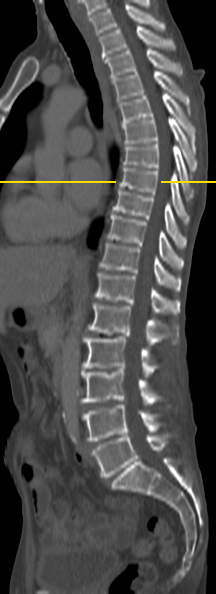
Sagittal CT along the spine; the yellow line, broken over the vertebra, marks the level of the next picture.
The slice is at T8.
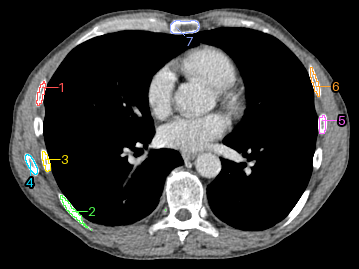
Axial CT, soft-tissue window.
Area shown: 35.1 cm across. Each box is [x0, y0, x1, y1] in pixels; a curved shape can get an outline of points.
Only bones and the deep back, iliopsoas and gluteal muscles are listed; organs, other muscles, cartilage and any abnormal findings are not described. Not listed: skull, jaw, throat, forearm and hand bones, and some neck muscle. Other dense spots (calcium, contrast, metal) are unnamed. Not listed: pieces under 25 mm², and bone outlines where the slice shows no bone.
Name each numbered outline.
1: right 5th rib
2: right 8th rib
3: right 7th rib
4: right scapula
5: left 6th rib
6: left 5th rib
7: sternum
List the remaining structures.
Part of T7: [179, 231, 187, 239]
T8 vertebra: [149, 172, 218, 236]
Left 7th rib: [313, 149, 321, 168]
Left 8th rib: [282, 192, 307, 227] and [201, 208, 206, 217]
Right 4th rib: [77, 29, 97, 43]
Right 6th rib: [36, 118, 42, 136]
Left deep back muscles: [186, 232, 233, 250]
Right deep back muscles: [131, 229, 178, 250]